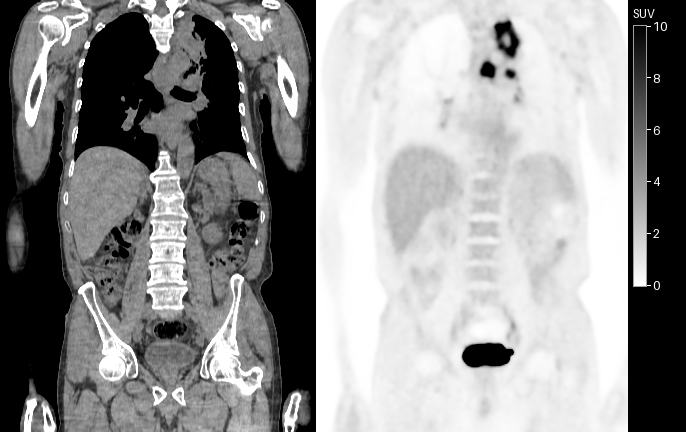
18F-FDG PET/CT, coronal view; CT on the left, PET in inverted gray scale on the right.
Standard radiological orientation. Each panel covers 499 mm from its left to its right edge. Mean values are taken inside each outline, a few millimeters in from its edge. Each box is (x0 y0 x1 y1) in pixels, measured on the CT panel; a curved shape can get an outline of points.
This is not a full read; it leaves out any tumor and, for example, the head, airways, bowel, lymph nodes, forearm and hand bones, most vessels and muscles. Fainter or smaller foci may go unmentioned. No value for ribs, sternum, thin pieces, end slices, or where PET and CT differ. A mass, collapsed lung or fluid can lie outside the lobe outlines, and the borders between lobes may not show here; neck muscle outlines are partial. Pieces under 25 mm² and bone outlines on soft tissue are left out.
The plane lies in the middle of the trunk.
[{"structure": "left adrenal", "location": "(193 181 201 192)"}, {"structure": "right adrenal", "location": "(140 188 146 204)"}, {"structure": "bladder", "location": "(145 342 195 370)", "uptake": "peak above the display maximum of SUV 10"}, {"structure": "left kidney", "location": "(202 225 220 243)"}, {"structure": "liver", "location": "(68 146 143 261)", "uptake": "mean SUV 2.4"}, {"structure": "lower lobe of the left lung", "location": "(191 116 246 162)", "uptake": "mean SUV 0.8"}, {"structure": "lower lobe of the right lung", "location": "outline 135,125 139,126 141,132 152,135 156,140 154,168 149,168 144,162 123,148 113,147 112,145 93,145 92,147 83,148 75,159 75,146 79,140 119,137 and (151 88 161 110)", "uptake": "mean SUV 0.8"}, {"structure": "middle lobe of the right lung", "location": "(76 121 123 141)"}, {"structure": "upper lobe of the left lung", "location": "(191 16 241 138)", "uptake": "mean SUV 0.5"}, {"structure": "upper lobe of the right lung", "location": "(79 12 156 131)", "uptake": "mean SUV 0.3"}, {"structure": "pancreas", "location": "(204 191 213 210)"}, {"structure": "spleen", "location": "(218 153 257 199)", "uptake": "mean SUV 2.1"}, {"structure": "stomach with its contents", "location": "(197 158 231 201)", "uptake": "mean SUV 2.0"}, {"structure": "left atrium", "location": "(148 114 178 132)"}, {"structure": "aorta", "location": "(176 135 193 178) and (171 53 189 73)", "uptake": "mean SUV 2.2 away from the focus"}, {"structure": "left iliac artery", "location": "(192 314 203 334)"}, {"structure": "right iliac artery", "location": "(138 314 142 326)"}, {"structure": "left iliac vein", "location": "(183 302 192 315)"}, {"structure": "left external iliac vein", "location": "(196 332 203 345)"}, {"structure": "right iliac vein", "location": "(133 325 140 341) and (141 302 150 315)", "uptake": "mean SUV 1.7"}, {"structure": "pulmonary artery", "location": "(182 79 196 89)", "uptake": "mean SUV 1.8"}, {"structure": "left gluteus medius", "location": "(241 284 268 361)", "uptake": "mean SUV 0.8"}, {"structure": "right gluteus medius", "location": "(66 299 85 370)", "uptake": "mean SUV 0.7"}, {"structure": "left gluteus minimus", "location": "(235 314 254 364)", "uptake": "mean SUV 0.8"}, {"structure": "right gluteus minimus", "location": "(84 313 97 357)", "uptake": "mean SUV 0.7"}, {"structure": "left iliopsoas muscle", "location": "(186 220 232 336) and (227 392 235 401)", "uptake": "mean SUV 0.7"}, {"structure": "right iliopsoas muscle", "location": "outline 146,221 148,223 148,238 146,241 148,259 146,262 145,294 139,317 129,332 128,340 124,343 119,340 104,319 97,300 100,300 109,313 115,316 121,315 124,284 136,244 and (99 385 112 399)", "uptake": "mean SUV 0.7"}, {"structure": "left iliac bone and acetabulum", "location": "outline 233,274 239,274 243,279 235,316 234,338 238,354 219,355 206,367 208,375 204,378 200,375 200,367 205,349 218,333 232,306 233,293 230,279", "uptake": "mean SUV 1.0"}, {"structure": "left pubis", "location": "(172 388 184 405)", "uptake": "mean SUV 0.9"}, {"structure": "right iliac bone and acetabulum", "location": "outline 85,283 93,284 96,305 103,319 117,338 131,349 138,371 135,377 127,377 125,369 117,359 106,357 102,354 103,342 96,321 82,295 78,292 80,286", "uptake": "mean SUV 1.1"}, {"structure": "right pubis", "location": "(152 386 165 405)", "uptake": "mean SUV 0.7"}, {"structure": "right clavicle", "location": "(62 0 86 11)"}, {"structure": "left femur", "location": "(210 353 262 396)", "uptake": "mean SUV 0.5"}, {"structure": "right femur", "location": "(99 355 124 380)", "uptake": "mean SUV 0.4"}, {"structure": "left humerus", "location": "(278 56 296 117) and (261 18 270 34)", "uptake": "mean SUV 0.4"}, {"structure": "right humerus", "location": "outline 44,14 53,14 55,18 59,19 64,32 62,38 55,41 47,51 45,58 45,85 36,118 33,125 28,125 25,117 26,95 30,79 43,48 43,39 38,25", "uptake": "mean SUV 0.4"}, {"structure": "left scapula", "location": "(233 14 262 39) and (262 0 279 8)", "uptake": "mean SUV 0.8"}, {"structure": "right scapula", "location": "(62 12 87 45) and (38 2 57 15)", "uptake": "mean SUV 0.9"}, {"structure": "vertebrae (parts of 12 levels)", "location": "(136 0 154 8) and (166 0 185 10) and (150 9 173 32) and (152 33 170 48) and (159 49 167 52) and (160 153 165 154) and (152 156 174 175) and (152 177 182 196) and (151 197 185 215) and (149 220 185 240) and (149 242 184 262) and (147 263 185 283) and (147 286 185 308)", "uptake": "mean SUV 1.9"}, {"structure": "right ribs", "location": "(128 0 135 8) and (144 14 150 22) and (95 23 103 31) and (84 42 89 48) and (79 60 83 67) and (77 79 81 87) and (75 100 81 111) and (72 128 77 143) and (68 162 73 176) and (63 191 67 203) and (65 221 69 231)"}, {"structure": "left ribs", "location": "(175 11 182 17) and (215 21 224 31) and (231 44 236 50) and (236 63 240 71) and (238 83 243 92) and (238 104 243 115) and (241 128 248 141) and (247 153 255 168) and (258 183 262 192) and (260 212 263 222) and (255 239 259 241)"}]
Increased uptake in the chest, left of the midline, next to the upper lobe of the left lung and the aorta covers (176 19 204 59) (peak above the display maximum of SUV 10). Focal uptake at the edge of the aorta, at (162 60 180 82): peak above the display maximum of SUV 10. A focus of increased uptake lies in the chest, left of the midline, next to the upper lobe of the left lung and the pulmonary artery, at (188 68 200 78); peak above the display maximum of SUV 10.